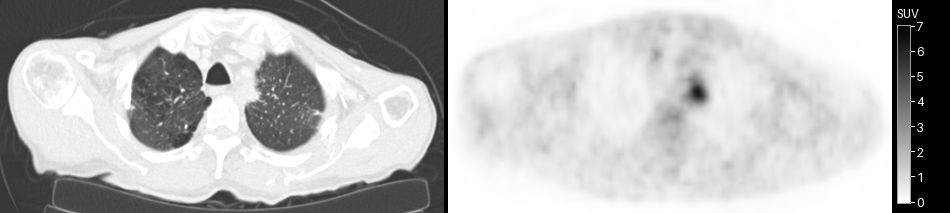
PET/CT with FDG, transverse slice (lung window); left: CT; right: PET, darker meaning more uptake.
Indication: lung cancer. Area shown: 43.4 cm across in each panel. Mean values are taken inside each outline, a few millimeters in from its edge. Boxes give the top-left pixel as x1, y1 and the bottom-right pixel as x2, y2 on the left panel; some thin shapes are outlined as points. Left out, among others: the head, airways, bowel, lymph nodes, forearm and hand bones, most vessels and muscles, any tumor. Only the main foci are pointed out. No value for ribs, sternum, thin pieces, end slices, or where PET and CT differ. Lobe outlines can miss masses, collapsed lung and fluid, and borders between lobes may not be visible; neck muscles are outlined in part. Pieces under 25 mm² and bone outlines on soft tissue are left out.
Chest.
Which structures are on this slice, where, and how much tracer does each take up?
The left upper lobe is at x1=244 y1=53 x2=325 y2=152, SUVmean 0.6. Right upper lobe x1=127 y1=47 x2=211 y2=150: SUVmean 0.5. The left deep back muscles are at x1=226 y1=151 x2=253 y2=175, SUVmean 1.0. The right deep back muscles are at x1=186 y1=148 x2=214 y2=177, SUVmean 1.1. The left clavicle is at x1=249 y1=24 x2=265 y2=41. Right clavicle at x1=188 y1=21 x2=208 y2=43. Left humerus, x1=377 y1=85 x2=417 y2=127, SUVmean 0.6. Right humerus, x1=22 y1=50 x2=75 y2=108, SUVmean 0.5. The left scapula is at outline 366,115 375,120 379,129 367,144 344,149 333,162 303,179 297,177 287,183 284,181 287,175 306,174 326,164, SUVmean 1.2. The right scapula is at outline 78,86 92,102 93,118 100,134 125,160 137,163 145,172 123,161 83,118 63,112 63,106 and x1=77 y1=51 x2=93 y2=69, SUVmean 1.1. The sternum is at x1=198 y1=13 x2=257 y2=32 and x1=264 y1=19 x2=267 y2=33. Vertebrae (parts of two levels), x1=207 y1=101 x2=237 y2=130 and outline 207,134 218,141 226,141 229,137 237,137 240,141 230,147 223,156 219,177 217,177 217,153 204,141 and x1=189 y1=147 x2=200 y2=158 and x1=241 y1=148 x2=253 y2=161, SUVmean 2.3. Right ribs: x1=164 y1=43 x2=182 y2=52 and x1=118 y1=62 x2=134 y2=89 and x1=117 y1=116 x2=128 y2=138 and x1=143 y1=146 x2=189 y2=160. The left ribs are at x1=280 y1=28 x2=293 y2=58 and x1=317 y1=67 x2=334 y2=96 and x1=321 y1=117 x2=333 y2=138 and x1=254 y1=148 x2=262 y2=159 and x1=264 y1=151 x2=306 y2=166.
A focus of increased uptake lies in the chest, left of the midline, next to the left upper lobe, at x1=236 y1=76 x2=259 y2=103; peak SUV 6.4 in this picture.